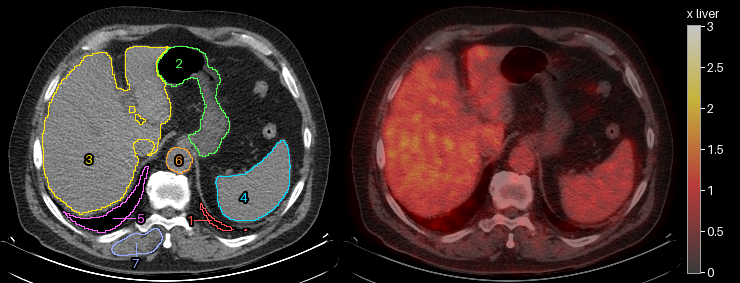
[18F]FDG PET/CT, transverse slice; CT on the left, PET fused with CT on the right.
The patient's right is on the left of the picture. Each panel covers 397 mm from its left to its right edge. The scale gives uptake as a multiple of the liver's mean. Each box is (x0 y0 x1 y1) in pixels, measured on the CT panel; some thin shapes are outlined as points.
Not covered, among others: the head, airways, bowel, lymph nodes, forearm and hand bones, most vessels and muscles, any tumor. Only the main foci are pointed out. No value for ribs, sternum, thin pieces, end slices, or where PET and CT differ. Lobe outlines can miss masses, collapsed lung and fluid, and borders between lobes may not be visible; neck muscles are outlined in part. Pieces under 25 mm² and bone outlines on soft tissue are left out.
Lower chest and upper abdomen.
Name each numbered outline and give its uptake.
1: lower lobe of the left lung
2: stomach with its contents, about 0.2 x liver
3: liver, mean uptake on this slice 1.1 times the whole liver's mean
4: spleen, about 0.8 x liver
5: lower lobe of the right lung
6: aorta, about 0.8 x liver
7: right paraspinal muscles, about 0.3 x liver
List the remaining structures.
IVC: (134 140 153 155); about 0.8 x liver
Portal or splenic vein: (130 107 134 111)
Left paraspinal muscles: (172 229 217 257); about 0.4 x liver
Vertebrae (parts of three levels): (153 172 185 187) and (150 193 187 208) and (138 214 191 231) and (164 233 170 247)
Right ribs: (45 77 57 99) and (34 140 41 167) and (43 196 80 233) and (101 230 128 242)
Left ribs: (285 77 298 96) and (304 129 310 147) and (284 182 303 212) and (218 236 254 246)